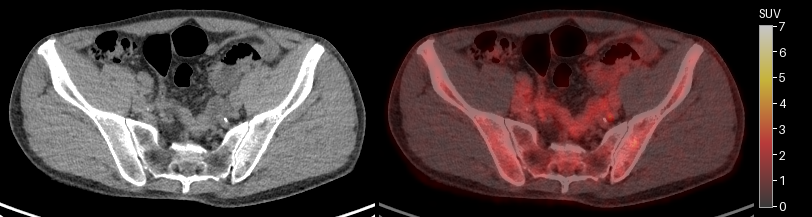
[18F]FDG PET/CT, axial slice; left: CT; right: fused PET/CT.
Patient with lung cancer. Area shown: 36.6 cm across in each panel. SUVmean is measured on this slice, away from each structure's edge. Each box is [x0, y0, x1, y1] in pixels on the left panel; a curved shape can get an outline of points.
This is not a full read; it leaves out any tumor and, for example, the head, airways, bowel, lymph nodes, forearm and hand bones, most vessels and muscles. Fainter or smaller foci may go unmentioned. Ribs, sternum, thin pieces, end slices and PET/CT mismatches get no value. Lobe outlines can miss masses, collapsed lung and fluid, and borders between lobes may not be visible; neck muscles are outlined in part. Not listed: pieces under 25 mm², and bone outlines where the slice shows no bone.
The slice passes through the pelvis.
| Structure | Location | Uptake |
|---|---|---|
| left iliac artery | [242, 66, 248, 72] | - |
| right iliac artery | [138, 86, 148, 94] | - |
| left iliac vein | [229, 92, 241, 109] | - |
| right iliac vein | [133, 95, 145, 109] | - |
| left paraspinal muscles | [194, 183, 219, 193] | - |
| right paraspinal muscles | [152, 178, 179, 192] | mean SUV 0.7 |
| left gluteus maximus | outline 343,137 348,139 349,147 337,164 256,192 238,192 241,186 264,170 | mean SUV 0.6 |
| right gluteus maximus | outline 34,140 104,167 122,185 112,186 51,164 37,151 | mean SUV 0.5 |
| left gluteus medius | outline 334,69 342,73 346,83 352,112 349,128 264,162 267,151 279,136 322,98 | mean SUV 0.6 |
| right gluteus medius | [21, 85, 109, 161] | mean SUV 0.6 |
| left gluteus minimus | outline 323,56 330,61 332,70 322,93 299,117 286,123 286,117 309,93 316,64 | mean SUV 0.7 |
| right gluteus minimus | outline 38,63 43,65 51,86 82,117 59,108 44,96 36,76 | mean SUV 0.6 |
| left iliopsoas muscle | [237, 44, 309, 113] | mean SUV 0.6 |
| right iliopsoas muscle | [63, 53, 136, 112] | mean SUV 0.5 |
| left iliac bone | outline 316,44 323,51 312,71 309,92 276,126 249,174 233,182 235,155 245,136 245,125 283,100 | mean SUV 1.7 |
| right iliac bone | outline 49,40 79,92 94,106 124,119 144,176 141,185 122,176 95,122 54,87 50,68 38,52 40,46 | mean SUV 1.7 |
| sacrum | [127, 121, 245, 192] | mean SUV 1.4 |